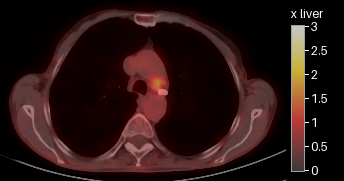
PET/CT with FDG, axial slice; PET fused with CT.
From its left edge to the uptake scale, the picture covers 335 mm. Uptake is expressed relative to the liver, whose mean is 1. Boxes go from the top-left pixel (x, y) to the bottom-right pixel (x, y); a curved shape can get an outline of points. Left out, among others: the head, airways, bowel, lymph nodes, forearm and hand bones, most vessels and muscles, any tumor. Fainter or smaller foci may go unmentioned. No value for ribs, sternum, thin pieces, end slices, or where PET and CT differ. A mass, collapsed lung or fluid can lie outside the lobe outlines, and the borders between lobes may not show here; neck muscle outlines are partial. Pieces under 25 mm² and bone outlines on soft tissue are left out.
Thoracic level.
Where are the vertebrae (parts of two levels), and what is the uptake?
At (123, 114) to (153, 137) and (126, 143) to (132, 146) and (125, 145) to (153, 164); about 0.6 x liver.
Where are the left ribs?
At (229, 63) to (239, 87) and (230, 117) to (238, 133) and (152, 137) to (172, 156) and (201, 145) to (219, 158).
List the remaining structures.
Sternum: (134, 14) to (156, 26)
Lower lobe of the left lung: outline (157, 130) (167, 141) (174, 145) (188, 148) (196, 153) (176, 153) (162, 141)
Upper lobe of the left lung: (148, 24) to (237, 151); about 0.1 x liver
Right scapula: outline (25, 105) (29, 105) (33, 108) (33, 121) (36, 131) (42, 140) (55, 151) (62, 162) (58, 161) (54, 152) (38, 137) (33, 128) (32, 119) (23, 107)
Upper lobe of the right lung: (50, 19) to (146, 155); about 0.1 x liver
Left paraspinal muscles: (143, 153) to (167, 167); about 0.4 x liver
Left scapula: outline (255, 109) (260, 109) (261, 112) (252, 121) (252, 127) (247, 137) (240, 144) (232, 148) (222, 161) (217, 160) (245, 137) (250, 128) (251, 113)
Right paraspinal muscles: (113, 152) to (134, 165); about 0.3 x liver
Right ribs: (52, 56) to (63, 76) and (45, 106) to (50, 124) and (104, 135) to (124, 158) and (55, 139) to (70, 155)
Aorta: (138, 51) to (165, 82) and (144, 95) to (166, 122); about 0.7 x liver
Focal uptake in the chest, left of the midline, next to the aorta, at (154, 85) to (162, 87): up to 1.5 x liver.